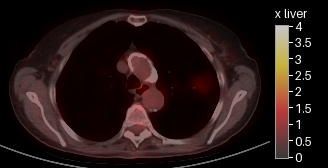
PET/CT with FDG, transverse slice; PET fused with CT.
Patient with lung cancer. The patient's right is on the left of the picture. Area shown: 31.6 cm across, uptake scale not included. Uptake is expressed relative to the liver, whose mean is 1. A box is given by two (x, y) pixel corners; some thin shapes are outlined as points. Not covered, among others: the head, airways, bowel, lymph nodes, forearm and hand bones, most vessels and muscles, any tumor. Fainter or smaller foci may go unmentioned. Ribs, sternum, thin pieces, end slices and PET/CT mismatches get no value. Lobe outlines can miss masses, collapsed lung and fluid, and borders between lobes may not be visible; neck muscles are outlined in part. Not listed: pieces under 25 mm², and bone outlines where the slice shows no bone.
Chest.
The left lower lobe is at (150, 112)-(206, 138), mean uptake 0.1 times the liver's. Right lower lobe: (100, 124)-(121, 139). Left upper lobe (134, 22)-(217, 121): mean uptake 0.1 times the liver's. Right upper lobe, (56, 22)-(133, 139), mean uptake 0.1 times the liver's. Aorta (143, 88)-(163, 111) and (130, 54)-(151, 78): mean uptake 0.6 times the liver's. The left deep back muscles are at (140, 140)-(161, 151). Right deep back muscles at (112, 140)-(133, 152). The left scapula is at outline (241, 90) (245, 91) (244, 95) (233, 105) (225, 123) (209, 141) (213, 132) (225, 120) (235, 95). Right scapula at outline (28, 92) (32, 92) (36, 95) (42, 106) (44, 117) (60, 135) (65, 143) (64, 145) (47, 125) (40, 107) (29, 98) (27, 95). Sternum: (128, 15)-(146, 25). The vertebrae (parts of two levels) are at (125, 105)-(148, 126) and (141, 130)-(148, 134) and (124, 132)-(150, 145). Right ribs at (59, 57)-(67, 71) and (50, 87)-(55, 103) and (61, 120)-(78, 140) and (109, 126)-(124, 142). The left ribs are at (202, 48)-(212, 61) and (217, 72)-(223, 86) and (211, 101)-(222, 122) and (148, 125)-(185, 143).